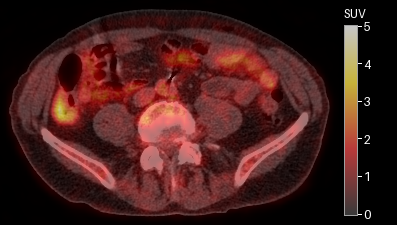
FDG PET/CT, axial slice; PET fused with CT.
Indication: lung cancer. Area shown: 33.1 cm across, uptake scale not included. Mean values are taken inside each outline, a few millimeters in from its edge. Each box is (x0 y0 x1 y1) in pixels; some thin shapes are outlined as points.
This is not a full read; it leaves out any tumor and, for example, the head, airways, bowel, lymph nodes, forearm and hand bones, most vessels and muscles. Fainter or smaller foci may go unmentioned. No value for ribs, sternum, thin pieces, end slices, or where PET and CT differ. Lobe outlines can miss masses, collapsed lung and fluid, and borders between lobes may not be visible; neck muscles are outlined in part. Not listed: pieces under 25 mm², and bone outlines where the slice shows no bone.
Level of the iliac crests.
Aorta at (159 82 169 93). Left common iliac artery at (168 86 178 95). The inferior vena cava is at (133 88 153 105), SUVmean about 1.6. The left deep back muscles are at (180 168 229 207), SUVmean about 0.8. Right deep back muscles (120 170 169 207): SUVmean about 0.9. Left gluteus medius outline 293,140 298,140 295,152 281,166 264,175 253,176 261,163: SUVmean about 0.5. Right gluteus medius: outline 50,148 78,163 95,179 90,181 63,167 50,155. The left psoas is at (196 96 239 136), SUVmean about 0.9. Right psoas, (94 105 133 144), SUVmean about 0.8. The right iliacus is at (79 145 92 153). Left ilium outline 304,111 307,113 306,124 280,149 265,156 238,187 234,186 234,174 240,160 280,137: SUVmean about 1.4. The right ilium is at outline 40,126 65,145 103,163 115,180 115,187 108,189 90,170 45,141, SUVmean about 1.4. Vertebrae (parts of two levels), (137 102 193 141) and (180 142 201 164) and (207 145 218 149) and (140 146 158 169) and (179 151 193 162) and (148 154 161 170), SUVmean about 2.0.